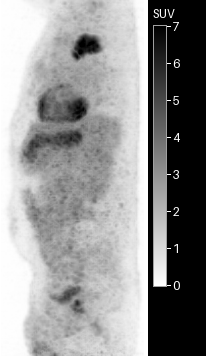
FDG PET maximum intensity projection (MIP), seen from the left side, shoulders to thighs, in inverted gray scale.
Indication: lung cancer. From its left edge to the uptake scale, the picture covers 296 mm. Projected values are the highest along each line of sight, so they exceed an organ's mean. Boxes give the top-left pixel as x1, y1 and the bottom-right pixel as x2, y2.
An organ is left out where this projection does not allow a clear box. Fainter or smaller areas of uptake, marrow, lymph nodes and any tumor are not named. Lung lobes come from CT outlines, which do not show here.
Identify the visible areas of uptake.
Heart x1=31 y1=68 x2=91 y2=129: peak over SUV 7, where the scale ends. The stomach is at x1=17 y1=122 x2=88 y2=176, peak SUV 6.3 in this picture. Urinary bladder x1=45 y1=284 x2=84 y2=311: peak SUV 6.0 in this picture. The kidney region is at x1=74 y1=133 x2=116 y2=198, peak SUV 4.3 in this picture.
An area of increased uptake lies at the level of the chest, covering x1=73 y1=32 x2=102 y2=59; peak over SUV 7, where the scale ends.
Further increased uptake at x1=76 y1=307 x2=84 y2=314 (peak SUV 4.7 in this picture) lies outside the named organs, though on this projection it may overlap them.